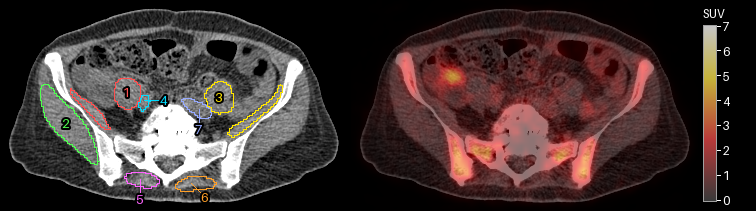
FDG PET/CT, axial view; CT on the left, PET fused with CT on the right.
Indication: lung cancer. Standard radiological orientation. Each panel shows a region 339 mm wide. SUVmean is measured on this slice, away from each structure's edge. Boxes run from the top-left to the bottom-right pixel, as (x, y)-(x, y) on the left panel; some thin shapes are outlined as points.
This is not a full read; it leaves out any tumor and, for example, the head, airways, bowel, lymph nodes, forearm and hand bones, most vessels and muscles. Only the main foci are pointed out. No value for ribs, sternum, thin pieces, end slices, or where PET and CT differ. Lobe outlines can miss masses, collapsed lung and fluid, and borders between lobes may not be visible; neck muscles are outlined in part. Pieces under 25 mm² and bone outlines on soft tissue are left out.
The slice passes through the pelvis.
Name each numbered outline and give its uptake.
1: right psoas and iliacus, SUVmean about 0.8
2: right gluteus medius, SUVmean about 0.7
3: left psoas and iliacus, SUVmean about 0.8
4: right iliac vein
5: right deep back muscles, SUVmean about 0.8
6: left deep back muscles, SUVmean about 0.7
7: left iliac vein, SUVmean about 1.2
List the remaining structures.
Right iliac artery: (141, 85)-(146, 92)
Left gluteus medius: outline (300, 85) (307, 92) (308, 103) (299, 131) (250, 168) (243, 169) (244, 153) (254, 133) (288, 106); SUVmean about 0.5
Left hip bone: outline (292, 59) (296, 59) (302, 69) (294, 79) (290, 97) (246, 136) (237, 169) (239, 180) (227, 188) (226, 182) (221, 180) (221, 162) (226, 158) (229, 144) (248, 132) (275, 106) (283, 92); SUVmean about 3.0
Right hip bone: outline (52, 52) (59, 53) (66, 91) (111, 139) (114, 155) (120, 159) (119, 177) (111, 184) (100, 177) (100, 155) (94, 128) (83, 113) (60, 94) (44, 60); SUVmean about 3.0
Sacrum: (114, 133)-(226, 184); SUVmean about 1.9
Vertebra: (143, 104)-(196, 131); SUVmean about 1.5